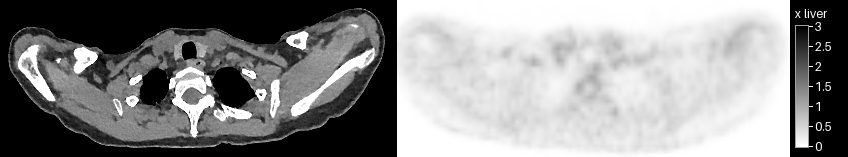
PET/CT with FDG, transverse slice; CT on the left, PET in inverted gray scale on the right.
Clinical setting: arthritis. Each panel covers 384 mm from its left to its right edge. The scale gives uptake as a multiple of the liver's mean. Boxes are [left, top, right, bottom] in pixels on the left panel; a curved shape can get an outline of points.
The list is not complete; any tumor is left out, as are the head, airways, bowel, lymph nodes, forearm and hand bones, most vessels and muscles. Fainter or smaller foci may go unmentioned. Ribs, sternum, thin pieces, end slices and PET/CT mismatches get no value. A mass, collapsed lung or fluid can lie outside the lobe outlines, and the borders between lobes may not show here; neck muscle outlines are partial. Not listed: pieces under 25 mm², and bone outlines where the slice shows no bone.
Level of the thoracic inlet.
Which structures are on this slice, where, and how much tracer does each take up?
On this slice:
Upper lobe of the left lung: [212, 67, 255, 108]; about 0.2 x liver
Upper lobe of the right lung: [140, 68, 169, 104]
Left lobe of the thyroid: [190, 39, 206, 55]
Right lobe of the thyroid: [175, 39, 189, 57]
Left paraspinal muscles: [198, 113, 222, 132]; about 0.4 x liver
Right paraspinal muscles: [157, 106, 188, 132]; about 0.4 x liver
Left clavicle: [282, 32, 304, 46]
Right clavicle: [72, 49, 102, 71]
Left scapula: outline 347,62 352,62 352,66 322,89 300,114 290,118 273,117 276,85 281,81 284,82 284,94 295,101 317,90 and [345, 24, 366, 43]
Right scapula: outline 30,45 40,47 40,58 34,69 60,107 53,106 32,89 18,69 18,61; about 0.4 x liver
Vertebrae (parts of three levels): [175, 66, 203, 78] and outline 200,77 205,92 188,87 180,96 189,105 196,105 206,96 213,99 213,104 200,111 196,135 192,136 188,113 172,99 178,82 and [214, 110, 225, 119]
Right ribs: [129, 74, 142, 84] and [169, 79, 175, 87] and [126, 96, 137, 105]
Left ribs: [241, 70, 254, 78] and [206, 78, 211, 84] and [255, 90, 265, 99] and [222, 106, 251, 118]